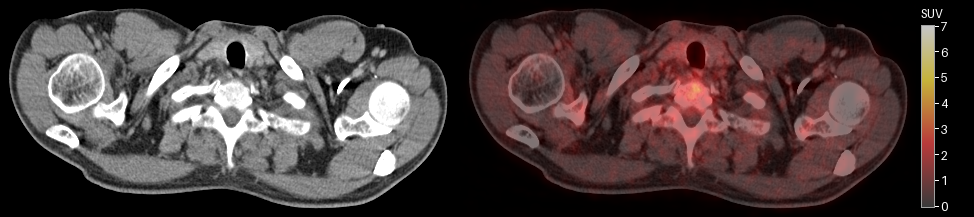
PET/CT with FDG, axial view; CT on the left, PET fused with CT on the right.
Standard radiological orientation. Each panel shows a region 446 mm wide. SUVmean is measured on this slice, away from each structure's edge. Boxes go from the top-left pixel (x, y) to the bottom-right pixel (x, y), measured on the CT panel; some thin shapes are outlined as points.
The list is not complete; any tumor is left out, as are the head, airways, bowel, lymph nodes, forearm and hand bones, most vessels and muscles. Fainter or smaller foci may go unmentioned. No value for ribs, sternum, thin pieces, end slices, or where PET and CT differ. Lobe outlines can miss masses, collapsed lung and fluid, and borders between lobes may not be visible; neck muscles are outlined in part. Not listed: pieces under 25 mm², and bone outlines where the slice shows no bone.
The slice passes through the thoracic inlet.
[{"structure": "left lobe of the thyroid", "location": "(236, 37) to (263, 66)", "uptake": "mean SUV 1.2"}, {"structure": "right lobe of the thyroid", "location": "(210, 37) to (235, 59)", "uptake": "mean SUV 1.8"}, {"structure": "left paraspinal muscles", "location": "(237, 132) to (268, 165)", "uptake": "mean SUV 0.9"}, {"structure": "right paraspinal muscles", "location": "(191, 129) to (224, 162)", "uptake": "mean SUV 0.8"}, {"structure": "left clavicle", "location": "(280, 56) to (302, 81)", "uptake": "mean SUV 0.9"}, {"structure": "right clavicle", "location": "outline (173, 56) (178, 56) (179, 59) (176, 67) (147, 97) (146, 93) (155, 73)", "uptake": "mean SUV 0.8"}, {"structure": "left humerus", "location": "(367, 81) to (409, 130)", "uptake": "mean SUV 0.5"}, {"structure": "right humerus", "location": "(48, 53) to (104, 113)", "uptake": "mean SUV 0.5"}, {"structure": "left scapula", "location": "(335, 111) to (390, 139) and (374, 148) to (396, 175)", "uptake": "mean SUV 1.1"}, {"structure": "right scapula", "location": "(88, 93) to (126, 125) and (47, 124) to (78, 147)", "uptake": "mean SUV 0.9"}, {"structure": "vertebrae (parts of two levels)", "location": "(214, 82) to (251, 108) and outline (209, 107) (221, 115) (228, 129) (233, 129) (250, 110) (255, 119) (264, 122) (267, 132) (246, 129) (233, 142) (229, 157) (225, 138) (218, 129) (192, 125) (192, 119) (207, 112)", "uptake": "mean SUV 2.2"}, {"structure": "right ribs", "location": "outline (215, 82) (217, 86) (212, 91) (195, 92) (181, 100) (175, 100) (172, 97) (174, 93) (185, 87) (207, 87) and (174, 107) to (201, 120)"}, {"structure": "left ribs", "location": "(283, 93) to (304, 108) and (258, 110) to (308, 134)"}]